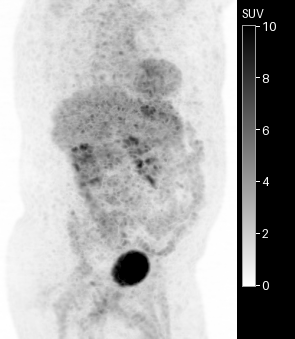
FDG PET of the trunk, maximum intensity projection, seen from 45° right of the front (right anterior oblique), from the shoulders to the upper thighs; darker means more uptake.
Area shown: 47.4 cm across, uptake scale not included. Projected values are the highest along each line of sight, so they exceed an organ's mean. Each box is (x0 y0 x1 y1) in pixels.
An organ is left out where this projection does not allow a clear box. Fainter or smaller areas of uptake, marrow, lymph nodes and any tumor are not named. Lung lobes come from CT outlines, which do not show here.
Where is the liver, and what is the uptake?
At (51 80 189 171); around SUV 3.7 as projected.
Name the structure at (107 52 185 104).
Heart, SUV up to 6.6 here.
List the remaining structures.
Bladder: (108 248 152 288); peak above the display maximum of SUV 10
Right kidney: (66 139 111 192); SUV up to 8.7 here
Left kidney: (117 128 168 191); SUV up to 9.2 here
Increased uptake over the liver covers (93 146 122 161) (SUV up to 6.4 here). Focal uptake over the aorta, at (120 143 127 148): SUV up to 5.9 here. Focal uptake over the spine, at (98 128 112 137): SUV up to 5.1 here.
Further increased uptake at (83 188 92 203), (78 178 89 189), (102 298 107 306), (99 219 107 226), (97 308 104 314) and (98 216 104 221) (highest among them: SUV up to 6.1 here) lies outside the named organs, though on this projection it may overlap them.